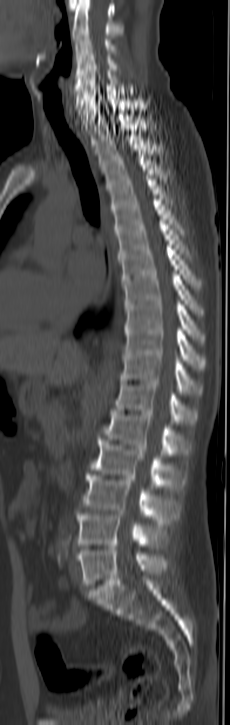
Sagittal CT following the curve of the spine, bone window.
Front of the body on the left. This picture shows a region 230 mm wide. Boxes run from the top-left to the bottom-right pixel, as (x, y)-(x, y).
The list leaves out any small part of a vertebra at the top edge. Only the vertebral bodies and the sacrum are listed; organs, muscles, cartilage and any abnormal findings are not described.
Vertebral bodies, top to bottom:
C2: (72, 0)-(89, 39) (cut by the top edge)
C3: (75, 35)-(92, 54)
C4: (77, 55)-(94, 69)
C5: (76, 70)-(94, 89)
C6: (76, 90)-(94, 104)
C7: (79, 100)-(99, 120)
T1: (89, 120)-(108, 139)
T2: (96, 140)-(118, 164)
T3: (103, 164)-(127, 184)
T4: (109, 185)-(135, 204)
T5: (115, 205)-(141, 229)
T6: (117, 229)-(147, 254)
T7: (121, 253)-(154, 274)
T8: (125, 279)-(160, 299)
T9: (127, 305)-(162, 329)
T10: (127, 330)-(162, 354)
T11: (123, 355)-(160, 381)
T12: (117, 385)-(154, 410)
L1: (107, 413)-(149, 445)
L2: (92, 440)-(141, 476)
L3: (84, 475)-(129, 509)
L4: (79, 515)-(119, 544)
L5: (80, 550)-(116, 584)
Sacrum and coccyx: (89, 575)-(193, 714)